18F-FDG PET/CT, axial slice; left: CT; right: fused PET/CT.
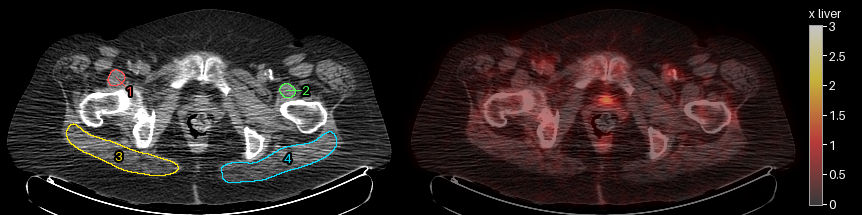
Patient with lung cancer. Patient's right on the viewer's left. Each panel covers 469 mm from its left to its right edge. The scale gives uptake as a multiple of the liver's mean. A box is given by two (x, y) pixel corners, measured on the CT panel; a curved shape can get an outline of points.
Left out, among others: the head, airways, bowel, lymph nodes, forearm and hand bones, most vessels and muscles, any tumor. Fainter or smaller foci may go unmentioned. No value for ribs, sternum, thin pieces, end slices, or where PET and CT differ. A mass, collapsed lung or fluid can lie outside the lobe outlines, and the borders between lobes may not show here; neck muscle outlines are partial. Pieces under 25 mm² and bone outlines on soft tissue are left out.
Pelvic level.
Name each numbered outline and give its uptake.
1: right iliopsoas muscle, about 0.3 x liver
2: left iliopsoas muscle
3: right gluteus maximus, about 0.3 x liver
4: left gluteus maximus, about 0.2 x liver
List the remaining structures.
Right femoral artery: (135, 62)-(140, 68)
Right femoral vein: (141, 64)-(148, 72)
Left pubis: (204, 57)-(229, 94)
Left ischium: (244, 127)-(264, 159); about 0.5 x liver
Right pubis: (171, 55)-(202, 88)
Right ischium: (133, 110)-(154, 147); about 0.6 x liver
Left femur: (280, 100)-(326, 132); about 0.4 x liver
Right femur: (80, 87)-(140, 126); about 0.4 x liver